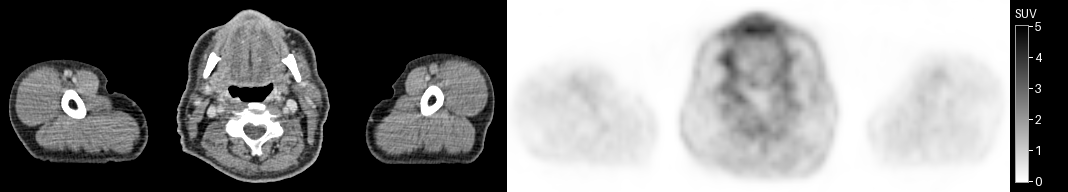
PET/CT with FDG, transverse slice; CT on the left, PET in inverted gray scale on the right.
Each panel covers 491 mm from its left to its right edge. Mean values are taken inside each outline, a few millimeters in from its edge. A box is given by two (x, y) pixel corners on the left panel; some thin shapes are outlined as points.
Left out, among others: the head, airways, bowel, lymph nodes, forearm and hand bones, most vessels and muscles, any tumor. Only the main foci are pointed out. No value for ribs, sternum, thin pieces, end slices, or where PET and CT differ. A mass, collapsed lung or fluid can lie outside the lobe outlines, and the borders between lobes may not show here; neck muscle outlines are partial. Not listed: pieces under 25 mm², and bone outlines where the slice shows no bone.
Level of the upper cervical spine.
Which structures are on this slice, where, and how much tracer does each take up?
Left humerus (420, 86)-(443, 116): SUVmean about 0.7. Right humerus, (62, 90)-(85, 119), SUVmean about 0.7. The cervical vertebrae (parts of two levels) are at (249, 103)-(264, 109) and (228, 110)-(282, 154), SUVmean about 2.0.
Focal uptake at the level of the upper neck, over 4 cm in front of the spine, near the midline, at (237, 26)-(265, 33): peak SUV 4.3 in this picture. A focus of increased uptake lies at the level of the upper neck, over 4 cm in front of the spine, right of the midline, at (219, 58)-(222, 64); peak SUV 3.7 in this picture.